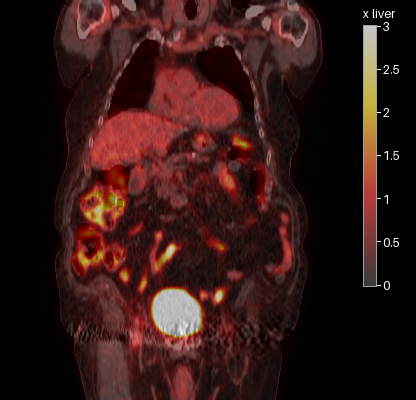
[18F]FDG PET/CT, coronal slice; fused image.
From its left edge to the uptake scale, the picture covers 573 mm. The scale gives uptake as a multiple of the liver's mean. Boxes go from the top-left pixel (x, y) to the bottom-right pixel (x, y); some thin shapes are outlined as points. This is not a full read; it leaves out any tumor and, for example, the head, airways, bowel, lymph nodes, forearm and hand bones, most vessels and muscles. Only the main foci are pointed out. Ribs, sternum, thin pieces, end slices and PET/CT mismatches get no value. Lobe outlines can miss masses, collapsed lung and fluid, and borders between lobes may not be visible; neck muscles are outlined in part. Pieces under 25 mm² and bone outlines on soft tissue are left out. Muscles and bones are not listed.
The plane lies in the middle of the trunk.
| Structure | Location | Uptake |
|---|---|---|
| urinary bladder | (152, 294) to (198, 333) | peak above 3 times the liver's mean, the top of the scale |
| gallbladder | (105, 159) to (119, 168) | - |
| liver | (91, 112) to (186, 168) | here 1.0 times the whole liver's mean |
| right middle lobe | (110, 87) to (148, 115) | mean uptake 0.2 times the liver's |
| left upper lobe | (197, 47) to (253, 111) | mean uptake 0.2 times the liver's |
| right upper lobe | (117, 41) to (156, 86) | mean uptake 0.2 times the liver's |
| pancreas | outline (172, 153) (189, 153) (190, 156) (200, 153) (201, 156) (207, 156) (207, 161) (176, 161) (175, 165) (171, 165) (167, 169) (167, 180) (169, 184) (173, 184) (175, 187) (175, 193) (173, 196) (167, 196) (164, 199) (163, 196) (157, 196) (157, 187) (160, 186) (161, 181) (157, 177) (156, 169) (160, 162) (164, 162) | mean uptake 0.6 times the liver's |
| stomach | (191, 137) to (215, 152) | mean uptake 0.7 times the liver's |
| left thyroid lobe | (190, 0) to (208, 27) | mean uptake 0.5 times the liver's |
| right thyroid lobe | (174, 3) to (189, 27) | mean uptake 0.5 times the liver's |
| myocardium | outline (201, 87) (220, 87) (221, 91) (227, 91) (233, 97) (238, 109) (237, 118) (233, 124) (230, 124) (229, 127) (223, 127) (222, 130) (206, 130) (205, 127) (197, 127) (196, 124) (193, 124) (187, 115) (186, 106) (192, 94) (195, 91) (200, 91) | mean uptake 0.7 times the liver's |
| right atrium | (148, 87) to (170, 118) | mean uptake 0.7 times the liver's |
| left ventricle | (195, 94) to (232, 124) | mean uptake 0.8 times the liver's |
| right ventricle | (171, 106) to (192, 127) | mean uptake 0.7 times the liver's |
| aorta | (156, 75) to (179, 102) | - |
| right external iliac or femoral artery | (132, 319) to (137, 343) | - |
| portal and splenic vein | (168, 166) to (183, 171) and (140, 147) to (145, 152) | - |
| main pulmonary artery | (175, 72) to (195, 93) | mean uptake 0.8 times the liver's |
There is increased uptake outside the named organs at (94, 206) to (108, 224), (162, 247) to (174, 261), (110, 197) to (123, 205), (216, 291) to (222, 299), (86, 212) to (91, 218) and (242, 144) to (246, 146) (highest among them: peak above 3 times the liver's mean, the top of the scale).